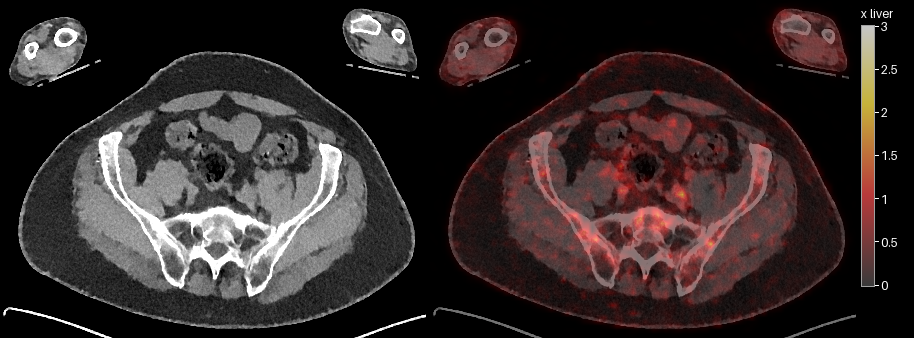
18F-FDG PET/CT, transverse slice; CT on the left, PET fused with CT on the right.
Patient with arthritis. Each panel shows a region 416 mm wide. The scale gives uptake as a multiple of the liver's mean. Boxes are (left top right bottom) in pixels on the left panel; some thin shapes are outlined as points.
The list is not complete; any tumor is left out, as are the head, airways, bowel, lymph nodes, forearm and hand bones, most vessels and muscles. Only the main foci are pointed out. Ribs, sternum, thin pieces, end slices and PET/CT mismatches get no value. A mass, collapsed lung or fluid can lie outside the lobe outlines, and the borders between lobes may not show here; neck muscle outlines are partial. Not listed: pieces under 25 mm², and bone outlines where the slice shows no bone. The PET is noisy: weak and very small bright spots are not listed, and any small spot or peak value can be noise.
The slice passes through the pelvis.
Left iliac artery: (255 171 261 178). Right iliac artery at (173 162 186 175). The left iliac vein is at (239 186 257 204). The right iliac vein is at (182 177 195 193). The left deep back muscles are at (219 269 241 296), mean uptake 0.3 times the liver's. Right deep back muscles, (187 263 209 293), mean uptake 0.3 times the liver's. Left gluteus maximus outline 341,243 349,245 348,250 322,272 280,298 267,298 270,285 279,274: mean uptake 0.2 times the liver's. Right gluteus maximus, outline 82,226 98,232 152,266 160,277 160,287 145,284 105,256 81,235, mean uptake 0.2 times the liver's. The left gluteus medius is at outline 352,165 360,172 363,183 362,215 357,224 297,261 279,264 299,231 341,196 347,168, mean uptake 0.3 times the liver's. Right gluteus medius outline 79,163 88,165 95,182 112,204 148,239 152,255 141,255 87,224 78,215 75,172: mean uptake 0.3 times the liver's. Right gluteus minimus at outline 95,152 100,159 104,181 111,189 115,199 110,198 102,190 96,179 95,165 93,164 93,154. Left iliopsoas, (256 151 322 219), mean uptake 0.1 times the liver's. Right iliopsoas, (119 149 181 213), mean uptake 0.2 times the liver's. Left ilium, outline 320,144 330,144 341,151 335,193 318,212 299,225 273,265 272,275 264,289 248,295 245,276 254,256 276,235 279,225 309,205 319,190 323,169, mean uptake 0.6 times the liver's. Right ilium, outline 111,132 121,133 117,160 124,190 137,205 158,219 161,230 183,256 187,270 181,287 168,283 159,256 141,224 105,181 98,142, mean uptake 0.5 times the liver's. Sacrum (161 207 275 278): mean uptake 0.5 times the liver's.